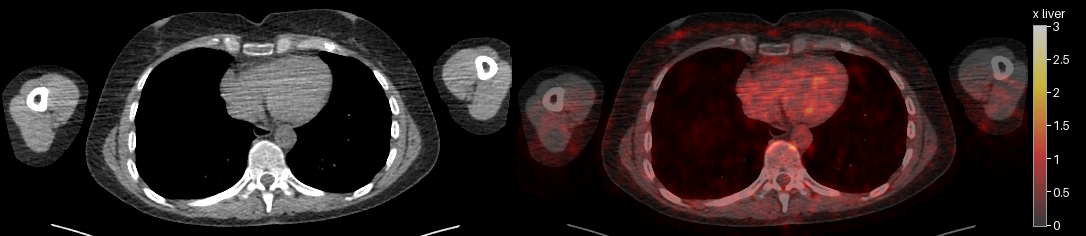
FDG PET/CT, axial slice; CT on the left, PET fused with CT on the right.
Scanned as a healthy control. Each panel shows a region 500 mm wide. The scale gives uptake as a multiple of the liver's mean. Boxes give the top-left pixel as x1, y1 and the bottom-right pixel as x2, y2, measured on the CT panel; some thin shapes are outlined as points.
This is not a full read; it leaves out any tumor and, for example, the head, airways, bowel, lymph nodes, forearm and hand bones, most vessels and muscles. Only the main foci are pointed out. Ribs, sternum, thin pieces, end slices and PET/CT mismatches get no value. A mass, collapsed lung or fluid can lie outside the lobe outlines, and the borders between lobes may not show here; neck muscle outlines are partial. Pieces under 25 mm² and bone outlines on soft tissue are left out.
Thoracic level.
Left lower lobe x1=287 y1=67 x2=390 y2=192: mean uptake 0.2 times the liver's. The right lower lobe is at x1=135 y1=81 x2=254 y2=198, mean uptake 0.2 times the liver's. Right middle lobe x1=146 y1=49 x2=231 y2=97: mean uptake 0.2 times the liver's. The left upper lobe is at x1=321 y1=52 x2=364 y2=97, mean uptake 0.3 times the liver's. Myocardium at outline 306,56 320,57 330,65 333,89 319,115 307,123 292,123 272,113 268,94 278,77. Right atrium, x1=220 y1=71 x2=262 y2=119, mean uptake 0.8 times the liver's. Left ventricle, x1=275 y1=64 x2=325 y2=115, mean uptake 0.8 times the liver's. Right ventricle, x1=243 y1=54 x2=303 y2=96, mean uptake 0.6 times the liver's. Aorta, x1=275 y1=126 x2=297 y2=149, mean uptake 0.7 times the liver's. The inferior vena cava is at x1=229 y1=109 x2=238 y2=118. Left deep back muscles, x1=274 y1=194 x2=322 y2=213, mean uptake 0.4 times the liver's. Right deep back muscles, x1=218 y1=194 x2=263 y2=215, mean uptake 0.4 times the liver's. Left humerus, x1=475 y1=56 x2=497 y2=79, mean uptake 0.1 times the liver's. The right humerus is at x1=27 y1=87 x2=47 y2=111, mean uptake 0.2 times the liver's. The sternum is at x1=244 y1=44 x2=272 y2=54. Vertebrae (parts of two levels) x1=240 y1=140 x2=293 y2=196 and x1=263 y1=194 x2=271 y2=210: mean uptake 0.6 times the liver's. Right ribs: x1=138 y1=70 x2=150 y2=89 and x1=131 y1=102 x2=137 y2=119 and x1=129 y1=133 x2=134 y2=150 and x1=127 y1=161 x2=137 y2=180 and outline 246,170 249,171 250,178 238,192 213,203 192,204 231,188 242,178 and x1=144 y1=188 x2=171 y2=206. Left ribs at x1=374 y1=71 x2=387 y2=89 and x1=389 y1=97 x2=397 y2=113 and x1=391 y1=122 x2=397 y2=138 and x1=386 y1=150 x2=394 y2=169 and outline 287,169 300,183 322,191 323,194 312,195 294,187 284,176 and x1=346 y1=184 x2=371 y2=200.